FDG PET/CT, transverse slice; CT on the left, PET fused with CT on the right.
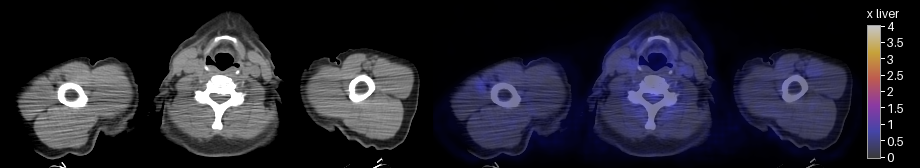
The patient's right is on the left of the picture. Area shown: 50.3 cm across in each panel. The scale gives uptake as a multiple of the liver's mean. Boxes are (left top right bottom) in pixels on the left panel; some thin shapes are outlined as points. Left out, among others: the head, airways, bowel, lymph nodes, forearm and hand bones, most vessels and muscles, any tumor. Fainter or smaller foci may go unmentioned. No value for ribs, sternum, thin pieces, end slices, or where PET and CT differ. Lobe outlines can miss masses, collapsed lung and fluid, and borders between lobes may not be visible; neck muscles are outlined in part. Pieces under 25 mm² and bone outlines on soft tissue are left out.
Level of the middle cervical spine.
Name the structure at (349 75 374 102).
Left humerus, mean uptake 0.3 times the liver's.
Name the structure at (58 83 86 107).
Right humerus, mean uptake 0.3 times the liver's.
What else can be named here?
Right deep back muscles (part): (187 106 211 130); mean uptake 0.4 times the liver's
Left deep back muscles (part): (224 109 244 131); mean uptake 0.5 times the liver's
Cervical vertebrae (parts of two levels): (212 76 230 83) and outline 209,81 218,86 231,82 236,93 244,94 241,103 230,105 222,112 220,128 212,126 216,118 212,106 195,98 195,92 205,91